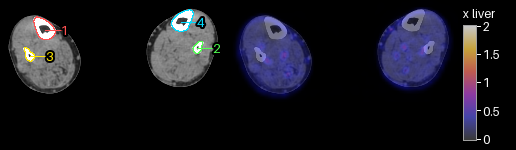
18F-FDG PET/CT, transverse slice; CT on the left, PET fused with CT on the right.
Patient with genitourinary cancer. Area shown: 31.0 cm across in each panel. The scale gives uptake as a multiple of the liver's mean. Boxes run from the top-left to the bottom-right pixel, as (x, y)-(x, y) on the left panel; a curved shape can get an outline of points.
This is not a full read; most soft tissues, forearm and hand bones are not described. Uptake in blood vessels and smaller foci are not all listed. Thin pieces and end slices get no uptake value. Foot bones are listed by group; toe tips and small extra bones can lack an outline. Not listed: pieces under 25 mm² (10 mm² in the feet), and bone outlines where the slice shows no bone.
Lower legs.
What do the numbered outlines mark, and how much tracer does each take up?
1: right tibia, mean uptake 0.1 times the liver's
2: left fibula
3: right fibula
4: left tibia, mean uptake 0.1 times the liver's